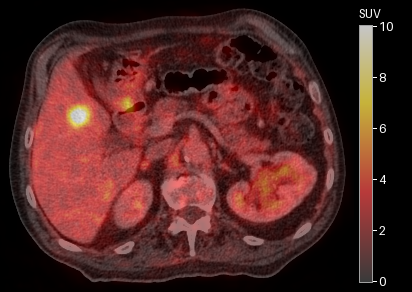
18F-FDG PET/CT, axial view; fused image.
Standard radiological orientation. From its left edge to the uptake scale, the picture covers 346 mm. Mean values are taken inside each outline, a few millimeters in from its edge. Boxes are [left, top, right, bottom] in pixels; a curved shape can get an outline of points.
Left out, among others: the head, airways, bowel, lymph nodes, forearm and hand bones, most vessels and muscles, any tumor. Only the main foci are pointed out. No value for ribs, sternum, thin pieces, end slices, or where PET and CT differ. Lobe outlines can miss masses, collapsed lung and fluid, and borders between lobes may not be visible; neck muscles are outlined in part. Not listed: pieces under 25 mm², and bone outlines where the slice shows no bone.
Abdominal level.
| Structure | Location | Uptake |
|---|---|---|
| left adrenal gland | [217, 156, 233, 172] | - |
| right adrenal gland | [140, 161, 152, 171] | - |
| gallbladder | [105, 136, 113, 143] | - |
| left kidney | [227, 152, 316, 221] | SUVmean 3.6, above the liver |
| right kidney | [114, 181, 152, 228] | SUVmean 3.2, similar to the liver |
| liver | [33, 47, 139, 243] and outline 96,75 103,79 105,84 109,84 111,89 135,93 135,101 126,94 115,102 123,111 111,108 94,86 | SUVmean 3.1 away from the foci |
| pancreas | [213, 115, 270, 154] and [151, 98, 189, 121] | SUVmean 2.5, below the liver |
| stomach | [108, 53, 147, 100] | SUVmean 2.5; within 1 cm of its outline or inside it: peak SUV 7.2 in this picture |
| aorta | [182, 141, 207, 163] | SUVmean 2.8, similar to the liver |
| inferior vena cava | [145, 141, 169, 160] | SUVmean 2.2, below the liver |
| portal and splenic vein | [142, 118, 173, 137] and outline 188,112 195,112 209,119 223,136 227,149 216,140 203,121 187,115 177,117 | SUVmean 2.1, below the liver |
| left deep back muscles | [199, 232, 266, 261] | SUVmean 1.1 |
| right deep back muscles | [113, 236, 186, 266] | SUVmean 1.0 |
| vertebra | [162, 175, 215, 211] and outline 207,215 209,221 206,231 197,229 193,236 191,255 187,232 184,229 174,232 177,221 181,218 188,224 193,224 | SUVmean 2.5 |
| right ribs | [25, 127, 32, 148] and [27, 187, 35, 208] and [59, 239, 81, 251] and [116, 242, 133, 253] | - |
| left ribs | [310, 84, 320, 103] and [325, 129, 332, 143] and [327, 170, 332, 189] and [293, 224, 310, 238] and [244, 236, 263, 245] | - |
Increased uptake in or close to the left kidney lies at [236, 194, 242, 206], [258, 173, 270, 195] and [271, 164, 290, 178]; highest among them: peak SUV 5.7 in this picture. Increased uptake in or close to the right kidney lies at [136, 202, 141, 207]; peak SUV 4.8 in this picture.
Focal uptake over the liver, at [104, 191, 109, 199]: peak SUV 4.9 in this picture. A focus of increased uptake lies over the liver, at [106, 182, 111, 187]; peak SUV 4.6 in this picture.
Further areas of uptake in the abdomen or pelvis: [66, 104, 92, 130]; peak above SUV 10, the top of the scale.